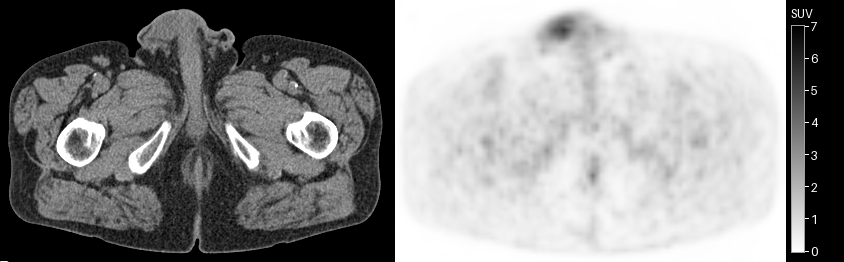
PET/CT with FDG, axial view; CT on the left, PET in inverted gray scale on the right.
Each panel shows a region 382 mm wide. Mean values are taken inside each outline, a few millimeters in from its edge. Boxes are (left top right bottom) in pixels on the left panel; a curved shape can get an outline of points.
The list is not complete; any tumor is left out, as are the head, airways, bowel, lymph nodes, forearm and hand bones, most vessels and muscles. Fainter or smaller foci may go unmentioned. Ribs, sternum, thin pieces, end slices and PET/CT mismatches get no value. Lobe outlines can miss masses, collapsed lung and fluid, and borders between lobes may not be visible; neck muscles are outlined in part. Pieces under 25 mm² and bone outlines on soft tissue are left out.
Pelvis.
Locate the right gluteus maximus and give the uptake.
At (41 179 159 228); SUVmean 0.6.
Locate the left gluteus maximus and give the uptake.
At (240 175 350 228); SUVmean 0.7.
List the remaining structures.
Right femur: (56 118 104 166); SUVmean 1.3
Right iliopsoas: (87 109 99 117)
Left inferior pubic (ischiopubic) ramus and ischium: (226 123 259 168); SUVmean 1.6
Left femur: (287 112 337 158); SUVmean 1.3
Right inferior pubic (ischiopubic) ramus and ischium: (129 121 169 172); SUVmean 1.8
There is increased uptake outside the named organs at (158 22 174 36) (peak SUV 5.3 in this picture).